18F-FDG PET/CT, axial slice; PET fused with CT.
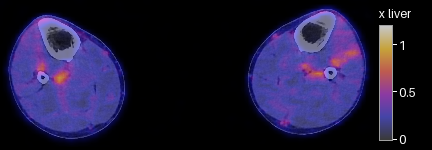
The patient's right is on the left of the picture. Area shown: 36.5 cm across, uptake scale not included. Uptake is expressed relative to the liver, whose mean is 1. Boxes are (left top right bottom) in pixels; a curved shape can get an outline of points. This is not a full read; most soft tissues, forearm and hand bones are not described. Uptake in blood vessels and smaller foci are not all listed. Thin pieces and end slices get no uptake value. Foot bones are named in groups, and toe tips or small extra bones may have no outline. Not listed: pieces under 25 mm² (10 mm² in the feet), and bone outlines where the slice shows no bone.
Lower legs.
[{"structure": "left fibula", "location": "(325 67 337 78)"}, {"structure": "right fibula", "location": "(38 71 48 82)"}, {"structure": "left tibia", "location": "(295 10 335 52)", "uptake": "mean uptake 0.1 times the liver's"}, {"structure": "right tibia", "location": "(38 17 80 61)", "uptake": "mean uptake 0.1 times the liver's"}]